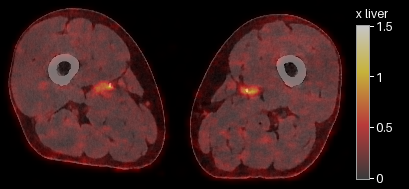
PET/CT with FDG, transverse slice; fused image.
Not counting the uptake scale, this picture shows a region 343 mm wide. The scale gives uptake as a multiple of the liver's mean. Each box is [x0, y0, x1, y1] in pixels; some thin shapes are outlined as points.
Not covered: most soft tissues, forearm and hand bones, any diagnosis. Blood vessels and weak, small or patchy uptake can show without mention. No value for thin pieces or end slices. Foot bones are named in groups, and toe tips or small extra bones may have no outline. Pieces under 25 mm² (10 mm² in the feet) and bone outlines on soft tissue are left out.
Thighs.
Anatomy and uptake:
- Left femur: [276, 53, 306, 86]; mean uptake 0.1 times the liver's
- Right femur: [47, 53, 78, 84]; mean uptake 0.1 times the liver's